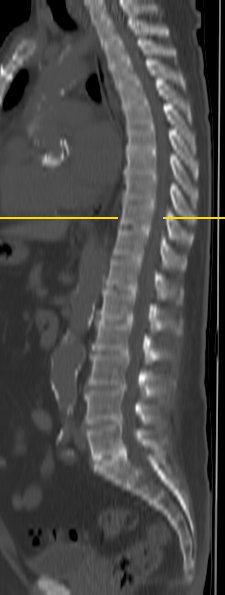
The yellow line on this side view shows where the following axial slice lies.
The line crosses the T10 vertebral body.
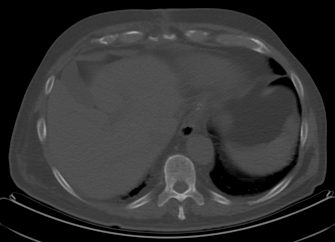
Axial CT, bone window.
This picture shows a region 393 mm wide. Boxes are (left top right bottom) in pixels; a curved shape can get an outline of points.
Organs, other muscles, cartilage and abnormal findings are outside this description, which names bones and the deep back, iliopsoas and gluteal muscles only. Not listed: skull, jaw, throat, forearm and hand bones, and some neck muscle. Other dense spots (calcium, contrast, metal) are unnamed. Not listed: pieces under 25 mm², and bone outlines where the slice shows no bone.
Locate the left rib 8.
At (301 123 307 145).
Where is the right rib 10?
Outline 160,179 163,185 150,200 133,208 126,207 149,193 158,184.
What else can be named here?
Part of T9: (179 206 184 219)
Left rib 6: (255 44 269 53)
Right rib 7: (45 76 53 94)
Left rib 9: outline 290,178 288,183 280,191 268,199 254,204 248,203 257,201 285,179
Right paraspinal muscles: (136 201 177 217)
Right rib 9: (53 169 81 200)
T10: (157 155 203 205)
Left paraspinal muscles: (185 201 227 217)
Left rib 10: (211 192 231 204)
Sternum: (164 35 171 37)
Right rib 8: (37 119 45 141)
Left rib 7: (291 73 303 97)